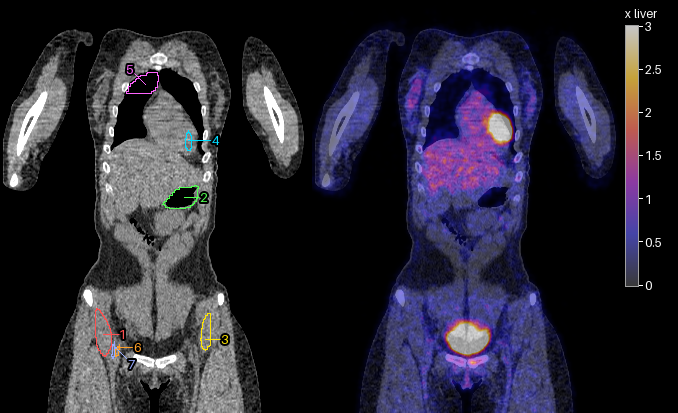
18F-FDG PET/CT, coronal reformat; left: CT; right: fused PET/CT.
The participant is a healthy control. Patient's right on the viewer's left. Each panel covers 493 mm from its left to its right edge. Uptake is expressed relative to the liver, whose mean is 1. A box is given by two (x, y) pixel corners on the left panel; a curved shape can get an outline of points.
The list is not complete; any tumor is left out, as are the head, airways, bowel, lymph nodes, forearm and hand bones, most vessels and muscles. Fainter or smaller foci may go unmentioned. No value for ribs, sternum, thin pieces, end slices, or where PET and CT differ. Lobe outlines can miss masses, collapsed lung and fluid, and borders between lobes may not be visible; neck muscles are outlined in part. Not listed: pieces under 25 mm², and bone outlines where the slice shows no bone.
The plane lies in the front part of the trunk.
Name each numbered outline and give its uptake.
1: right iliopsoas, mean uptake 0.4 times the liver's
2: stomach, mean uptake 0.2 times the liver's
3: left iliopsoas, mean uptake 0.4 times the liver's
4: left ventricle
5: right upper lobe, mean uptake 0.2 times the liver's
6: right femoral vein
7: right femoral artery
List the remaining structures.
Liver: (109, 141)-(199, 216); mean uptake on this slice 1.0 times the whole liver's mean
Right middle lobe: (112, 94)-(150, 145); mean uptake 0.3 times the liver's
Left upper lobe: outline (162, 70) (169, 70) (179, 78) (191, 83) (197, 97) (199, 113) (202, 119) (201, 143) (198, 130) (185, 108) (175, 99) (173, 94) (170, 94) (162, 87) (160, 81) (160, 72); mean uptake 0.5 times the liver's
Myocardium: (180, 120)-(196, 151); peak above 3 times the liver's mean, the top of the scale
Right ventricle: (145, 94)-(184, 151); mean uptake 1.1 times the liver's
Left pubic bone near the pubic tubercle: (155, 354)-(175, 368); mean uptake 1.3 times the liver's
Left ilium: (218, 294)-(223, 304)
Right pubic bone near the pubic tubercle: (133, 354)-(153, 367); mean uptake 1.0 times the liver's
Right ilium: (84, 290)-(91, 305)
Left humerus: (264, 86)-(283, 143); mean uptake 0.3 times the liver's
Right humerus: outline (43, 91) (45, 91) (44, 103) (17, 156) (16, 148) (23, 120) and (10, 173)-(16, 185); mean uptake 0.3 times the liver's
Sternum: (150, 53)-(166, 69)
Right ribs: (122, 83)-(128, 91) and (112, 107)-(118, 115) and (110, 127)-(113, 135) and (104, 145)-(110, 153) and (103, 163)-(109, 172) and (106, 186)-(111, 189)
Left ribs: (192, 83)-(198, 91) and (200, 107)-(204, 115) and (202, 130)-(206, 140) and (201, 152)-(209, 162) and (203, 173)-(209, 181) and (201, 195)-(206, 200)
Further areas of uptake in the abdomen or pelvis: (134, 322)-(177, 355); peak above 3 times the liver's mean, the top of the scale.